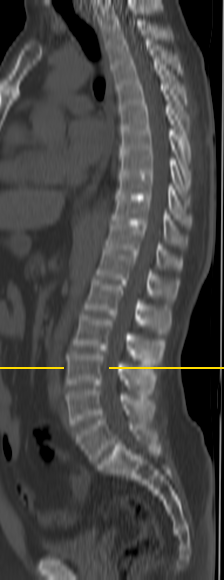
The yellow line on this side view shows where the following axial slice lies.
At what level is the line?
The line crosses the L3 vertebral body.
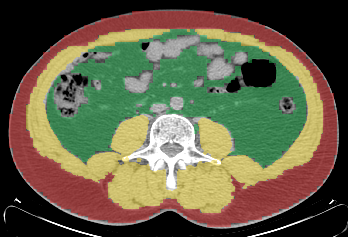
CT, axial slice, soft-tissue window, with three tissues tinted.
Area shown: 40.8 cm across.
Cross-sectional areas at the third lumbar vertebra:
Red: subcutaneous fat, 212 cm²
Green: visceral fat, 225 cm²
Yellow: skeletal muscle, 210 cm²